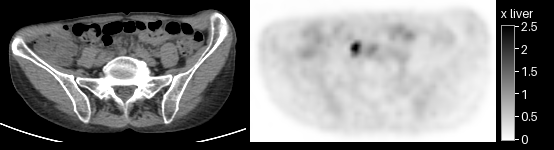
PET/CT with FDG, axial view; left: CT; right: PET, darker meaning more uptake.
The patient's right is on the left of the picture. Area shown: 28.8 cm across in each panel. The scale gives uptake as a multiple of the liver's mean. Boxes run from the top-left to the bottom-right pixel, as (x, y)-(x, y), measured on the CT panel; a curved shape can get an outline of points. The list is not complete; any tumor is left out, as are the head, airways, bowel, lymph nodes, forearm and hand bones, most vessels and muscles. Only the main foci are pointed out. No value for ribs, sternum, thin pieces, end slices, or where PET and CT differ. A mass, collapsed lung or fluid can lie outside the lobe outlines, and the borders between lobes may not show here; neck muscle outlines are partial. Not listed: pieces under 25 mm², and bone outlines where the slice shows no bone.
Pelvis.
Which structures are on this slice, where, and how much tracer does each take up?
Anatomy and uptake:
Left iliac artery: (138, 47)-(148, 53)
Right iliac artery: (99, 51)-(105, 55)
Left iliac vein: (136, 49)-(156, 65)
Right iliac vein: (96, 56)-(107, 65)
Left deep back muscles: (131, 104)-(158, 126); mean uptake 0.3 times the liver's
Right deep back muscles: (93, 103)-(122, 126); mean uptake 0.3 times the liver's
Left gluteus maximus: (179, 99)-(202, 115)
Right gluteus maximus: (58, 108)-(71, 117)
Left gluteus medius: outline (227, 37) (231, 41) (230, 48) (215, 76) (198, 97) (183, 102) (182, 98) (196, 72); mean uptake 0.3 times the liver's
Right gluteus medius: outline (19, 57) (49, 75) (67, 95) (70, 105) (61, 105) (36, 88) (19, 64); mean uptake 0.4 times the liver's
Left psoas: (158, 44)-(177, 65); mean uptake 0.3 times the liver's
Left iliacus: outline (208, 40) (203, 53) (189, 68) (183, 71) (176, 70)
Right psoas: (79, 47)-(97, 66); mean uptake 0.4 times the liver's
Right iliacus: (56, 66)-(73, 73)
Left ilium: outline (213, 13) (218, 13) (224, 19) (226, 35) (193, 72) (179, 98) (177, 110) (166, 123) (162, 115) (163, 97) (174, 77) (188, 71) (209, 46) (212, 39); mean uptake 0.5 times the liver's
Right ilium: outline (18, 36) (53, 69) (73, 77) (88, 100) (90, 112) (86, 122) (79, 118) (70, 97) (51, 73) (13, 52) (12, 42); mean uptake 0.5 times the liver's
Sacrum: outline (145, 71) (151, 77) (169, 75) (171, 80) (152, 96) (142, 96) (131, 102) (126, 113) (110, 94) (101, 98) (76, 81) (77, 78) (100, 79) (107, 74) (116, 78) (129, 78); mean uptake 0.5 times the liver's
Vertebra: (104, 57)-(146, 72)
Further areas of uptake in the abdomen or pelvis: (102, 44)-(108, 51); peak above 2.5 times the liver's mean, the top of the scale.